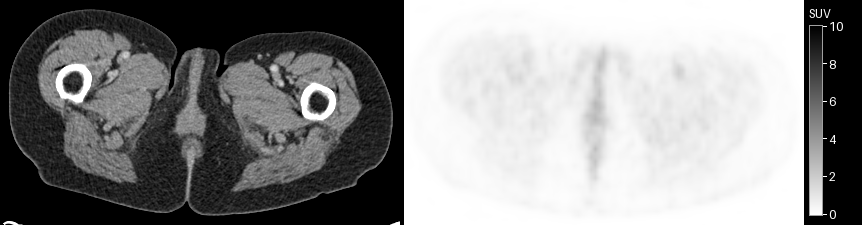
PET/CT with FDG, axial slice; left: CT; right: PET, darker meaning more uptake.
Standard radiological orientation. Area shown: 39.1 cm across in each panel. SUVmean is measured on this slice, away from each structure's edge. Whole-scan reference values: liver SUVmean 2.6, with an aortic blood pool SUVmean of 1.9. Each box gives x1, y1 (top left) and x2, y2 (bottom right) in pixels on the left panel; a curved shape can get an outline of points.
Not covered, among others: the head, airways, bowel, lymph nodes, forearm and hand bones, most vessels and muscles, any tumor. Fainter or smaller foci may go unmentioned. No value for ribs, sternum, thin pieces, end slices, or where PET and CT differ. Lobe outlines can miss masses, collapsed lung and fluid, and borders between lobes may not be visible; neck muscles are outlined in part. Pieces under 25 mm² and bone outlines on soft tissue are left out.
Upper thighs.
Outlined structures:
Left gluteus maximus: x1=243 y1=130 x2=329 y2=188; SUVmean 0.6
Right gluteus maximus: x1=66 y1=113 x2=131 y2=179; SUVmean 0.5
Left femur: x1=300 y1=83 x2=335 y2=120; SUVmean 0.7
Right femur: x1=55 y1=64 x2=91 y2=102; SUVmean 0.8